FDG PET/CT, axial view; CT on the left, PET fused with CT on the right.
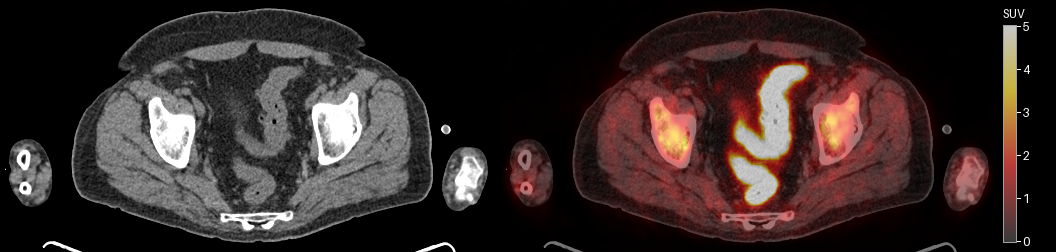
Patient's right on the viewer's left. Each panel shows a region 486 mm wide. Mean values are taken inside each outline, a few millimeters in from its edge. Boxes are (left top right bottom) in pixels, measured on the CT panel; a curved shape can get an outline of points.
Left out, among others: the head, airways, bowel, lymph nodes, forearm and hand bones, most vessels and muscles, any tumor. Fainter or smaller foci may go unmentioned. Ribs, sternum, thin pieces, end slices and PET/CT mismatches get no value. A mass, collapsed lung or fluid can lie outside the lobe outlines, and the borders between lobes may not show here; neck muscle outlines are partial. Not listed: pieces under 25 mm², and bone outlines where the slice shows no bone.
Pelvic level.
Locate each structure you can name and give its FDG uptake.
Outlined structures:
Bladder: (230 100 236 106)
Left external iliac or femoral artery: (318 84 326 93)
Right external iliac or femoral artery: (181 87 189 94)
Left external iliac or femoral vein: (306 91 318 106)
Right external iliac or femoral vein: (192 97 205 116)
Left gluteus maximus: outline 403,154 406,177 400,187 352,200 312,219 299,216 301,206 309,198 326,191 343,178 383,166; mean SUV 0.6
Right gluteus maximus: outline 104,164 123,167 150,180 189,192 217,218 217,222 203,225 171,208 124,193 110,182; mean SUV 0.7
Left gluteus medius: (350 95 405 168); mean SUV 0.7
Right gluteus medius: (98 106 146 168) and (158 172 169 179); mean SUV 0.8
Left gluteus minimus: outline 375,95 379,95 382,101 379,133 359,157 347,160 363,133 369,119 370,101; mean SUV 0.8
Right gluteus minimus: outline 129,101 137,107 141,130 160,160 147,156 124,131 124,107; mean SUV 0.9
Left iliopsoas muscle: (323 76 366 102); mean SUV 1.3
Right iliopsoas muscle: (139 84 191 114); mean SUV 1.1
Left iliac bone and acetabulum: (312 94 362 163); mean SUV 2.1
Right iliac bone and acetabulum: (149 98 194 166); mean SUV 2.4
Sacrum: (221 211 292 228)
There is increased uptake at (235 65 304 158) and (230 157 275 203) (highest among them: peak above the display maximum of SUV 5).